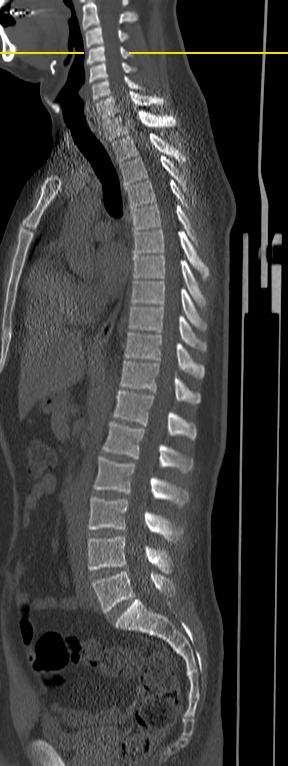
The yellow line on this side view shows where the following axial slice lies.
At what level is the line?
The line crosses the C4 vertebral body.
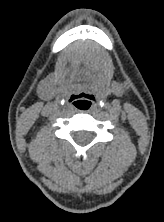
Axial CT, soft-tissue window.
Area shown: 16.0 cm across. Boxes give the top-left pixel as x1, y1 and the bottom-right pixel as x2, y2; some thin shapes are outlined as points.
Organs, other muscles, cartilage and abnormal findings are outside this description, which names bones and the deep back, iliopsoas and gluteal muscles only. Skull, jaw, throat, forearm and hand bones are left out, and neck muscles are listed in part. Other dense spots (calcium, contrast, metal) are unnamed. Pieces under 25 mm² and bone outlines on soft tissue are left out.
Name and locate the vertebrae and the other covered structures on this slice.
C4 vertebra: outline 78,114 112,124 111,128 104,128 101,122 95,124 99,132 108,132 112,139 93,143 84,152 86,157 83,154 76,156 75,146 68,139 56,136 56,130 61,127 53,125 58,118 63,118 61,123 68,126 69,118